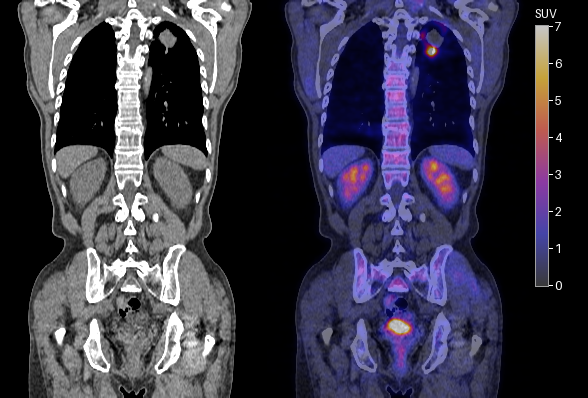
FDG PET/CT, coronal view; CT on the left, PET fused with CT on the right.
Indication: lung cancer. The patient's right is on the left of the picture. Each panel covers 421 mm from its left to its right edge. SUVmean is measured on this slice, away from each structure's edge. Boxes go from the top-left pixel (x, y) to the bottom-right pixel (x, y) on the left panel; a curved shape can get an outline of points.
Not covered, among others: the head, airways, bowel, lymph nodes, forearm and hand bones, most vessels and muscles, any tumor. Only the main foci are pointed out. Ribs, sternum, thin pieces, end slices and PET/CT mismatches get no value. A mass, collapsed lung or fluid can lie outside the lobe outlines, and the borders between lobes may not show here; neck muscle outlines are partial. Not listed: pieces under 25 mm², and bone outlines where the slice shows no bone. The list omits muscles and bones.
The plane lies in the back part of the trunk.
On this slice:
- Left kidney: (153, 158) to (191, 206); SUVmean 3.2, well above the liver
- Right kidney: (70, 158) to (105, 202); SUVmean 3.1, well above the liver
- Liver: (56, 146) to (97, 177); SUVmean 1.4
- Left lower lobe: (144, 58) to (206, 157); SUVmean 0.5, well below the liver
- Right lower lobe: (54, 60) to (116, 155); SUVmean 0.6, below the liver
- Left upper lobe: (150, 28) to (198, 80) and (154, 26) to (156, 31); SUVmean 0.5, well below the liver
- Right upper lobe: (65, 23) to (116, 89); SUVmean 0.4, well below the liver
- Spleen: (162, 145) to (205, 170); SUVmean 1.4, similar to the liver
- Aorta: (143, 68) to (151, 97)
Increased uptake in or close to the left kidney lies at (163, 161) to (169, 170), (168, 175) to (180, 183) and (173, 186) to (181, 190); brightest of these: peak SUV 5.7 in this picture. Increased uptake in or close to the right kidney lies at (82, 169) to (89, 181) and (96, 165) to (99, 168); brightest of these: peak SUV 5.1 in this picture.
Focal uptake in the left lung field, in or next to the left upper lobe, at (157, 43) to (170, 57): peak above SUV 7, the top of the scale. Focal uptake in the chest, left of the midline, next to the left upper lobe and a left rib, at (153, 32) to (157, 38): peak SUV 3.6 in this picture.
There is also increased uptake at (120, 319) to (143, 333) (peak above SUV 7, the top of the scale).